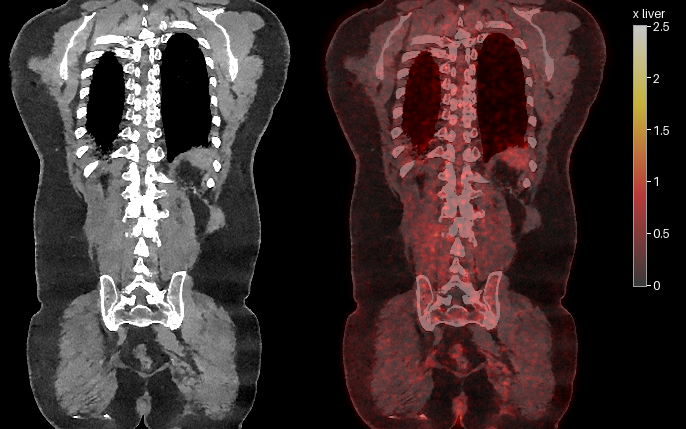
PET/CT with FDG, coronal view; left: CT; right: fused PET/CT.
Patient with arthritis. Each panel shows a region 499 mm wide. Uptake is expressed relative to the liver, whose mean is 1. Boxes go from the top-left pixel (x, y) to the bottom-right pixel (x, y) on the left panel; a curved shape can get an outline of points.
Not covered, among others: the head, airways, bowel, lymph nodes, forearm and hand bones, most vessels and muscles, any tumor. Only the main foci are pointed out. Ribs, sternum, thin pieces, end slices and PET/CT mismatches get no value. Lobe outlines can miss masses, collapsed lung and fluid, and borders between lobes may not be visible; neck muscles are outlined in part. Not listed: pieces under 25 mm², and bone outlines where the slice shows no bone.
The plane lies in the back part of the trunk.
The left lower lobe is at (161, 36) to (210, 160), mean uptake 0.2 times the liver's. The right lower lobe is at (85, 58) to (123, 152), mean uptake 0.3 times the liver's. Left upper lobe: (171, 33) to (195, 39). Right upper lobe: (99, 51) to (113, 62). Spleen (188, 148) to (211, 168): mean uptake 0.6 times the liver's. Left deep back muscles (150, 201) to (189, 279) and (148, 4) to (167, 30): mean uptake 0.4 times the liver's. The right deep back muscles are at (86, 184) to (133, 287) and (120, 6) to (140, 35), mean uptake 0.5 times the liver's. Left gluteus maximus (192, 294) to (236, 414): mean uptake 0.3 times the liver's. The right gluteus maximus is at (57, 291) to (114, 414), mean uptake 0.3 times the liver's. Left gluteus medius (183, 276) to (196, 330): mean uptake 0.3 times the liver's. The left ilium is at (168, 270) to (185, 328), mean uptake 0.5 times the liver's. Right ilium, (100, 274) to (116, 329), mean uptake 0.5 times the liver's. Sacrum, (112, 289) to (170, 329), mean uptake 0.5 times the liver's. Left scapula, outline (197, 8) (203, 10) (221, 8) (215, 16) (215, 22) (223, 26) (223, 29) (228, 34) (230, 52) (237, 60) (237, 70) (234, 78) (231, 77) (229, 70) (229, 50) (227, 49) (224, 31) (206, 15) (200, 13), mean uptake 0.4 times the liver's. Right scapula at outline (85, 15) (90, 15) (90, 18) (75, 34) (72, 44) (66, 51) (66, 77) (63, 78) (60, 73) (60, 65) (65, 55) (65, 50) (75, 30) (83, 22). Vertebrae (parts of 17 levels) (142, 4) to (146, 9) and (142, 18) to (145, 24) and (159, 20) to (165, 29) and (138, 28) to (153, 37) and (123, 36) to (143, 50) and (146, 38) to (158, 44) and (131, 49) to (139, 59) and (149, 49) to (153, 65) and (135, 68) to (139, 75) and (147, 68) to (154, 82) and (133, 83) to (139, 94) and (146, 84) to (154, 97) and (133, 98) to (155, 112) and (133, 114) to (140, 123) and (145, 114) to (154, 127) and (130, 130) to (139, 139) and (147, 131) to (153, 140) and (127, 144) to (137, 160) and (147, 148) to (155, 159) and (121, 163) to (139, 194) and (145, 165) to (155, 180) and (121, 184) to (165, 217) and (122, 204) to (131, 220) and outline (154, 204) (158, 211) (167, 209) (167, 215) (156, 220) (153, 219) (153, 234) (145, 235) (141, 227) (139, 233) (133, 235) (133, 226) (138, 222) (138, 218) (151, 219) and (152, 230) to (160, 245) and (133, 236) to (148, 255) and (133, 258) to (150, 273) and (126, 275) to (155, 292): mean uptake 0.5 times the liver's. The right ribs are at (96, 35) to (123, 44) and (115, 48) to (129, 57) and (85, 51) to (102, 62) and (124, 63) to (132, 74) and (81, 69) to (91, 79) and (126, 78) to (132, 88) and (80, 88) to (87, 99) and (127, 93) to (132, 104) and (77, 108) to (85, 118) and (126, 109) to (132, 119) and (120, 126) to (130, 138) and (75, 128) to (84, 137) and (76, 145) to (86, 157) and (112, 146) to (127, 157) and (83, 161) to (96, 177). Left ribs: (171, 20) to (196, 28) and (160, 34) to (169, 42) and (199, 39) to (208, 48) and (155, 49) to (160, 59) and (205, 59) to (213, 69) and (154, 64) to (158, 74) and (210, 78) to (215, 87) and (155, 79) to (158, 90) and (156, 95) to (159, 103) and (211, 96) to (215, 105) and (155, 109) to (159, 119) and (213, 116) to (219, 125) and (154, 128) to (160, 137) and (213, 138) to (219, 148) and (156, 146) to (163, 159) and (214, 160) to (219, 170) and (160, 174) to (168, 182) and (207, 179) to (213, 187).